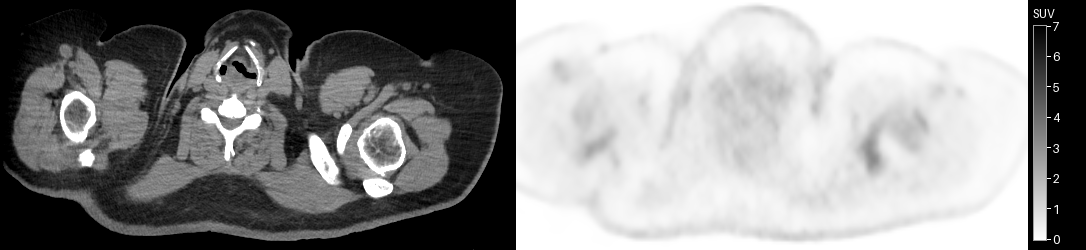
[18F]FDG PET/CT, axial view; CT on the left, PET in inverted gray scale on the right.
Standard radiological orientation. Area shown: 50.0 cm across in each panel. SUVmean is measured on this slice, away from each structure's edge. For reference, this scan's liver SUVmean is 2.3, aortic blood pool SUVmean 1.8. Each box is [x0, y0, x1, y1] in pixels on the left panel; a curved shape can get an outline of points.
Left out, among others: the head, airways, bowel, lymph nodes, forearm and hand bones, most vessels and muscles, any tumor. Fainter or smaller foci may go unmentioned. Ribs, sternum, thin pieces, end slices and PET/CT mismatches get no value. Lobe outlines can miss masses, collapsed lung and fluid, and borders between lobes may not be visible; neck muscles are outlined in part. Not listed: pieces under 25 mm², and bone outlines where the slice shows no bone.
Middle of the neck.
On this slice:
- Left deep back muscles (part): [239, 144, 259, 169]; SUVmean about 1.0
- Right deep back muscles (part): [198, 145, 214, 160]
- Left clavicle: [310, 137, 339, 183]; SUVmean about 0.6
- Left humerus: [358, 117, 405, 176]; SUVmean about 1.0
- Right humerus: [60, 91, 94, 142]; SUVmean about 1.2
- Left scapula: [364, 175, 391, 196] and [336, 126, 350, 159]; SUVmean about 0.7
- Right scapula: [80, 152, 93, 164]
- Cervical vertebrae (parts of two levels): [220, 96, 244, 116] and outline 204,108 215,114 219,124 228,131 239,127 247,117 254,114 260,120 254,127 246,127 234,136 231,141 233,153 226,159 226,137 215,122 202,117
There is a focus of increased uptake in the left arm or shoulder (peak SUV 3.2 in this picture), at [352, 150, 359, 161].